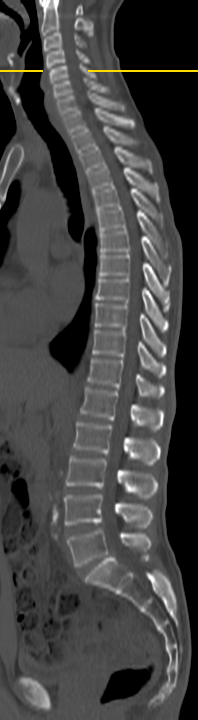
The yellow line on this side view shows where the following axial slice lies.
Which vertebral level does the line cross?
The slice is at C5.
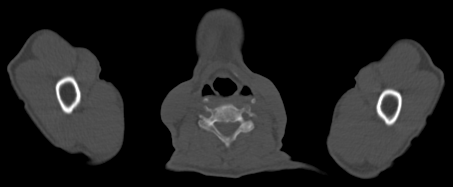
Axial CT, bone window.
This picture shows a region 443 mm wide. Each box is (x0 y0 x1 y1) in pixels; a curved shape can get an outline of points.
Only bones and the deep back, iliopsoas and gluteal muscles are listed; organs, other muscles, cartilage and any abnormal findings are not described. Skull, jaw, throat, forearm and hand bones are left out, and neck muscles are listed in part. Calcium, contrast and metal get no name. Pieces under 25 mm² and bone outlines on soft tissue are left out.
C5 vertebra: (198 105 255 146). Left humerus: (376 87 401 126). Right humerus: (55 74 80 114).